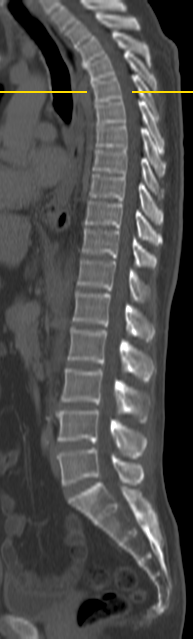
Sagittal CT along the spine; the yellow line, broken over the vertebra, marks the level of the next picture.
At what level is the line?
The slice is at T5.
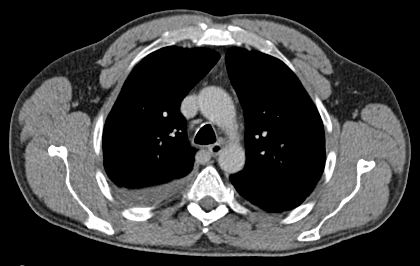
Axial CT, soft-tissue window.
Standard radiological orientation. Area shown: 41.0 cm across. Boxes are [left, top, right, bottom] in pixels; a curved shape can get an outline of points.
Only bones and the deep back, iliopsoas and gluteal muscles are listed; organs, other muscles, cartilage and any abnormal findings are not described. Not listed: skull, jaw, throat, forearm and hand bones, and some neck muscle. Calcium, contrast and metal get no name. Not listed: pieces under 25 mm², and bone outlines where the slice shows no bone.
T5 vertebra: [189, 167, 228, 201] and [187, 205, 226, 224]. Part of T6 at [192, 204, 200, 209]. The left 2nd rib is at [268, 45, 294, 70]. Left 3rd rib at [317, 99, 331, 130]. Left 4th rib at [324, 153, 334, 181]. Left 5th rib at [281, 205, 311, 223]. The left 6th rib is at [227, 197, 245, 212]. Right 2nd rib: [130, 36, 167, 66]. The right 3rd rib is at [93, 120, 102, 153]. Right 4th rib at [97, 173, 111, 199]. Right 5th rib at [123, 208, 151, 219]. The sternum is at [198, 25, 236, 45]. Left scapula: outline 360,159 372,160 374,165 361,174 355,193 339,210 322,222 317,238 299,239 301,233 315,228 355,189. Right scapula: outline 50,146 66,149 71,188 95,216 110,224 111,233 86,224 87,214 67,186 65,163 59,156 49,153. The left deep back muscles are at [212, 216, 249, 238]. The right deep back muscles are at [163, 214, 200, 238].